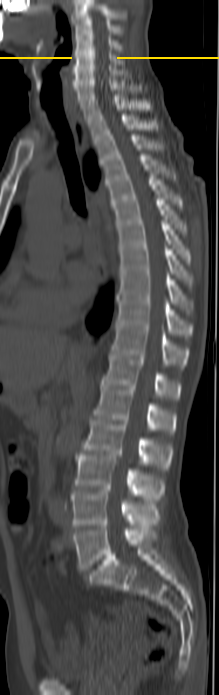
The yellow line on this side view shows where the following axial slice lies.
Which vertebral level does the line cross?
The slice is at C5.
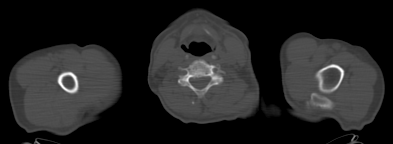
CT, axial slice, bone window.
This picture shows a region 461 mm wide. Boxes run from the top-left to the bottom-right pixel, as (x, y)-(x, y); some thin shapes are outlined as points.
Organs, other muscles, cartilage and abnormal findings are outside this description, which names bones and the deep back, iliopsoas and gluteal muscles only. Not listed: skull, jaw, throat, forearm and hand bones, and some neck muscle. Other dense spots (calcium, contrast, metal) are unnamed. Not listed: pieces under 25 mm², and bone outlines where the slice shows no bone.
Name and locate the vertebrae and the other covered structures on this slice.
| Structure | Location |
|---|---|
| C5 vertebra | (176, 60)-(223, 97) |
| left humerus | (316, 63)-(344, 93) |
| right humerus | (57, 71)-(77, 93) |
| left scapula | (311, 93)-(332, 107) |